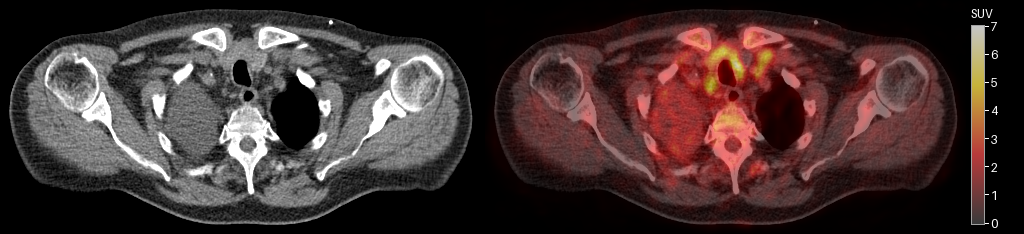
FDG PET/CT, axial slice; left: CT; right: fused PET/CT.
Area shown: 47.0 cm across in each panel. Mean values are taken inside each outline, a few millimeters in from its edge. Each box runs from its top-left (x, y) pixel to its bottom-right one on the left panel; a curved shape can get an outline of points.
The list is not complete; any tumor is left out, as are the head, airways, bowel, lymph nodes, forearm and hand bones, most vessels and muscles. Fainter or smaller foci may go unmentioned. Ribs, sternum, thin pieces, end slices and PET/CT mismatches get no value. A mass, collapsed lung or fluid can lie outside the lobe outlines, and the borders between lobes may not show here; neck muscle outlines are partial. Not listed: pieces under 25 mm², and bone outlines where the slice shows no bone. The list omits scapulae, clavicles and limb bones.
The slice passes through the thoracic inlet.
Structures:
- Left upper lobe: (274, 83) to (318, 146); SUVmean about 0.6
- Left deep back muscles: (255, 157) to (284, 188); SUVmean about 1.5
- Right deep back muscles: (212, 158) to (244, 191); SUVmean about 1.3
- Vertebrae (parts of three levels): (227, 106) to (265, 130) and outline (258, 131) (263, 132) (266, 153) (252, 168) (252, 193) (249, 193) (244, 166) (227, 151) (227, 146) (230, 132) (254, 134) and (276, 163) to (282, 170); SUVmean about 3.3
- Right ribs: (174, 64) to (191, 83) and (152, 95) to (164, 117) and (219, 126) to (228, 142) and (158, 133) to (173, 154) and (191, 167) to (210, 174)
- Left ribs: (297, 70) to (313, 86) and (319, 101) to (328, 116) and (265, 123) to (278, 139) and (312, 133) to (325, 148)
There is a focus of increased uptake in the lower neck or upper chest, near the midline (peak SUV 6.4 in this picture), at (224, 45) to (258, 79). Focal uptake in the lower neck or upper chest, right of the midline, at (220, 75) to (231, 92): peak SUV 5.4 in this picture. There is a focus of increased uptake in the lower neck or upper chest, left of the midline (peak SUV 4.9 in this picture), at (270, 51) to (286, 76).